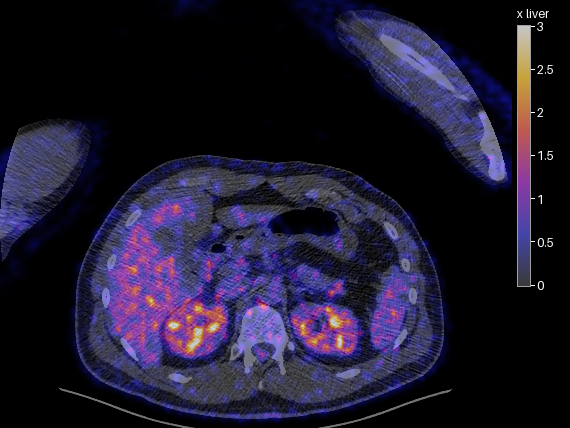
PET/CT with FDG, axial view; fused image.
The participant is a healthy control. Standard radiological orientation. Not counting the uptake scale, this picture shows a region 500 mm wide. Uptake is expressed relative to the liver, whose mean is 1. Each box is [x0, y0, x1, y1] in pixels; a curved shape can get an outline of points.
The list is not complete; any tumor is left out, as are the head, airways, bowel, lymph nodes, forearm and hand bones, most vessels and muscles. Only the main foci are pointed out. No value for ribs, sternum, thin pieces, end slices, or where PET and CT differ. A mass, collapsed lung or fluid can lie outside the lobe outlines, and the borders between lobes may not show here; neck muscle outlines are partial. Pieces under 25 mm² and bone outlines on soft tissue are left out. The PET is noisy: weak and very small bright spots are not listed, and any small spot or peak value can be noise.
Abdominal level.
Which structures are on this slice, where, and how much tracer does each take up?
[{"structure": "left adrenal", "location": "[290, 286, 304, 294]"}, {"structure": "gallbladder", "location": "[170, 236, 205, 268]", "uptake": "about 0.4 x liver"}, {"structure": "left kidney", "location": "[292, 303, 357, 354]", "uptake": "about 1.5 x liver"}, {"structure": "right kidney", "location": "[166, 303, 228, 357]", "uptake": "about 1.7 x liver"}, {"structure": "liver", "location": "[110, 188, 221, 362] and [216, 205, 289, 230]", "uptake": "mean uptake on this slice 0.8 times the whole liver's mean away from the focus"}, {"structure": "pancreas", "location": "[299, 265, 335, 287]"}, {"structure": "spleen", "location": "[370, 266, 406, 350]", "uptake": "about 0.8 x liver"}, {"structure": "stomach with its contents", "location": "[227, 203, 358, 262]", "uptake": "about 0.2 x liver"}, {"structure": "aorta", "location": "[258, 279, 283, 304]", "uptake": "about 0.6 x liver"}, {"structure": "IVC", "location": "[215, 277, 249, 301]", "uptake": "about 0.7 x liver"}, {"structure": "portal or splenic vein", "location": "[219, 265, 237, 274]"}, {"structure": "left paraspinal muscles", "location": "[269, 363, 337, 399]", "uptake": "about 0.1 x liver"}, {"structure": "right paraspinal muscles", "location": "[188, 364, 256, 399]", "uptake": "about 0.1 x liver"}, {"structure": "left humerus", "location": "[482, 140, 503, 179]", "uptake": "about 0.4 x liver"}, {"structure": "vertebra", "location": "[238, 306, 287, 371] and [280, 363, 285, 374]", "uptake": "about 0.6 x liver"}, {"structure": "right ribs", "location": "[126, 210, 140, 225] and [107, 255, 114, 268] and [103, 289, 108, 306] and [121, 338, 137, 360] and [230, 344, 241, 358] and [169, 374, 190, 382]"}, {"structure": "left ribs", "location": "[385, 223, 396, 237] and [401, 260, 408, 271] and [409, 287, 416, 303] and [394, 330, 407, 348] and [287, 342, 292, 348] and [337, 369, 359, 377]"}]
On PET there is increased uptake at [300, 323, 305, 334], [329, 315, 341, 327] and [336, 335, 342, 348], in or next to the left kidney (highest among them: peak above the display maximum of 3 x liver). On PET there is increased uptake at [168, 321, 180, 329], [186, 327, 202, 351] and [207, 322, 218, 331], in or next to the right kidney (brightest of these: peak above the display maximum of 3 x liver).
Focal uptake over the liver, at [148, 298, 153, 304]: up to 2.9 x liver.